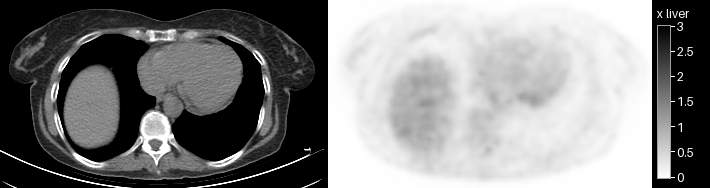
[18F]FDG PET/CT, transverse slice; CT on the left, PET in inverted gray scale on the right.
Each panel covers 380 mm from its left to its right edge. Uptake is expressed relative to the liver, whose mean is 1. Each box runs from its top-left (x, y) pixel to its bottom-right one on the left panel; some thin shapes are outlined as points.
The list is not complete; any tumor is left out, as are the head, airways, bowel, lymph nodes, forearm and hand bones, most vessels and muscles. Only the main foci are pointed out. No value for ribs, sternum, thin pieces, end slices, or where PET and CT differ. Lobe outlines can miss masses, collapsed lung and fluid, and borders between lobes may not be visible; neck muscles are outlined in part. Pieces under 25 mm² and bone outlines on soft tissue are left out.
Lower chest and upper abdomen.
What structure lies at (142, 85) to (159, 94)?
Inferior vena cava.
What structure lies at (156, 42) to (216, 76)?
Right ventricle, mean uptake 0.6 times the liver's.
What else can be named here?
Right ribs: (79, 33) to (95, 43) and (58, 57) to (68, 71) and (51, 84) to (58, 101) and (54, 114) to (63, 139) and (132, 138) to (141, 149) and (73, 154) to (104, 167)
Liver: (64, 67) to (117, 147); mean uptake on this slice 1.0 times the whole liver's mean
Right lower lobe: outline (128, 77) (139, 81) (137, 85) (141, 91) (153, 96) (154, 102) (153, 106) (145, 106) (139, 112) (134, 142) (125, 151) (104, 160) (96, 161) (83, 156) (72, 144) (85, 150) (99, 149) (112, 143) (118, 132) (125, 132) (125, 112) (129, 108) (130, 99) (125, 88) and outline (69, 61) (80, 61) (64, 90) (59, 115) (59, 85) (64, 68); mean uptake 0.4 times the liver's
Left upper lobe: outline (219, 38) (230, 40) (248, 50) (259, 63) (262, 80) (243, 81) (245, 67) (240, 54) (231, 44)
Left ventricle: (184, 53) to (236, 104); mean uptake 0.7 times the liver's
Left ribs: (228, 36) to (241, 43) and (254, 51) to (264, 65) and (263, 77) to (269, 93) and (257, 108) to (263, 129) and (169, 135) to (174, 144) and (208, 151) to (242, 166)
Right atrium: (137, 55) to (177, 90); mean uptake 0.6 times the liver's
Left lower lobe: (172, 80) to (263, 160); mean uptake 0.2 times the liver's
Left deep back muscles: (160, 155) to (198, 170); mean uptake 0.3 times the liver's
Sternum: (149, 31) to (173, 40)
Myocardium: outline (217, 47) (227, 47) (237, 54) (242, 65) (241, 80) (222, 108) (213, 112) (201, 112) (189, 105) (183, 94) (198, 104) (210, 105) (218, 102) (235, 79) (235, 60) (227, 52) (218, 52) (191, 73) (182, 84) (180, 75) (188, 66)
Right middle lobe: (71, 35) to (146, 79); mean uptake 0.2 times the liver's
Right deep back muscles: (120, 154) to (153, 170); mean uptake 0.3 times the liver's
Aorta: (163, 95) to (182, 117); mean uptake 0.7 times the liver's
Vertebrae (parts of two levels): (141, 112) to (168, 149) and (144, 148) to (169, 163)